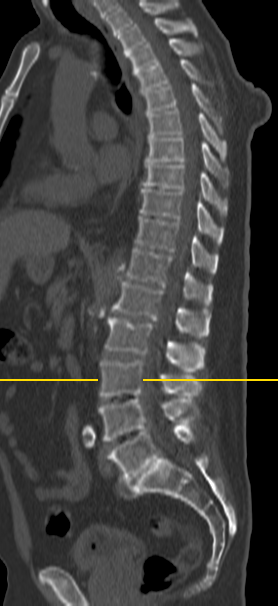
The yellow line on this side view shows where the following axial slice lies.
The slice is at L3.
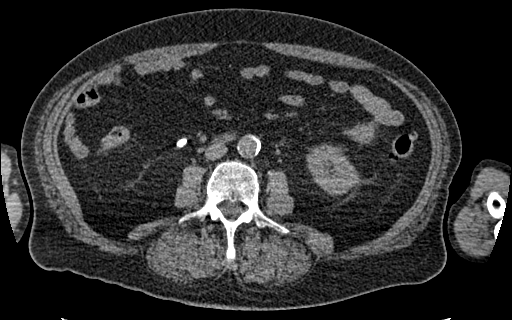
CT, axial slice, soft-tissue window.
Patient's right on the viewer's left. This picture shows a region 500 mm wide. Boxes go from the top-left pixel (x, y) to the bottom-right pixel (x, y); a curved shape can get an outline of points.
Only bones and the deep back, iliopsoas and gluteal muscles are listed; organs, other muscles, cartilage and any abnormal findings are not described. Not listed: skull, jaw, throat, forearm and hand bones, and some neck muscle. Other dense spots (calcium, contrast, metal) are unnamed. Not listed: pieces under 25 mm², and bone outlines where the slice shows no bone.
On this slice:
- L3 vertebra: outline (231, 161) (253, 169) (257, 181) (257, 208) (264, 217) (287, 231) (270, 225) (260, 227) (254, 217) (241, 222) (233, 232) (234, 256) (229, 259) (228, 232) (219, 217) (212, 219) (211, 214) (206, 213) (202, 217) (195, 214) (180, 220) (206, 205) (212, 172) (221, 163)
- Left deep back muscles: (238, 231) to (305, 282)
- Right deep back muscles: (151, 225) to (225, 279)
- Left psoas: (266, 171) to (291, 216)
- Right psoas: (177, 166) to (203, 207)